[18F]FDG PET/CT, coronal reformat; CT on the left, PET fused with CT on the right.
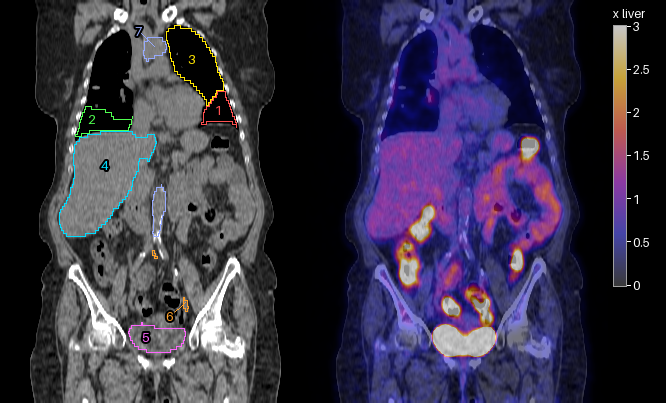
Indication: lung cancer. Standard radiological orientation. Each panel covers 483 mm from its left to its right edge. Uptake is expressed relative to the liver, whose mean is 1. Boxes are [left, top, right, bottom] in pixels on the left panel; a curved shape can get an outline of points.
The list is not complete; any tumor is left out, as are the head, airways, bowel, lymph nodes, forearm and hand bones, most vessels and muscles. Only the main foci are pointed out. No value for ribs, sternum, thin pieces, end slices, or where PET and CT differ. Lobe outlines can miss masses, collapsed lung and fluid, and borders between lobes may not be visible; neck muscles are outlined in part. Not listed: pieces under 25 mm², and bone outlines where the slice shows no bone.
The plane lies in the middle of the trunk.
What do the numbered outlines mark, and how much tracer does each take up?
1: left lower lobe, mean uptake 0.2 times the liver's
2: right lower lobe, mean uptake 0.4 times the liver's
3: left upper lobe, mean uptake 0.2 times the liver's
4: liver, here 1.1 times the whole liver's mean
5: urinary bladder, peak above 3 times the liver's mean, the top of the scale
6: left iliac or femoral vein
7: aorta, mean uptake 0.8 times the liver's
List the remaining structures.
Right middle lobe: [86, 84, 132, 118]; mean uptake 0.4 times the liver's
Right upper lobe: [89, 31, 131, 86]; mean uptake 0.3 times the liver's
Pancreas: [172, 153, 190, 165] and [139, 175, 150, 193]; mean uptake 0.6 times the liver's
Stomach: [180, 128, 209, 152] and [168, 137, 173, 143]; mean uptake 0.9 times the liver's; within 1 cm of its outline or inside it: peak uptake 2.1 times the liver's mean
Left thyroid lobe: [144, 0, 157, 15]
Right thyroid lobe: [132, 0, 144, 15]
Myocardium: outline 177,84 187,84 188,87 192,87 192,90 196,91 203,100 204,108 200,121 198,124 194,124 193,127 169,127 166,124 165,116 171,122 191,122 196,115 196,100 186,90 174,90
Left atrium: [160, 91, 171, 115] and [147, 91, 153, 99]
Right atrium: [133, 100, 155, 121]; mean uptake 0.8 times the liver's
Left ventricle: [165, 91, 196, 121]; mean uptake 0.7 times the liver's
Left common iliac artery: [157, 241, 168, 258]
Left iliac artery: [174, 269, 179, 277]
Right iliac artery: outline 150,244 150,249 146,250 145,255 140,262 140,265 138,266 136,271 133,271 133,262 136,261 140,253 143,253 144,250 146,250 147,247 150,246 and [120, 297, 125, 308]
Right external iliac vein: [121, 306, 126, 318]
Inferior vena cava: [143, 200, 149, 240] and [133, 119, 149, 136] and [136, 159, 149, 183]; mean uptake 0.8 times the liver's
Portal and splenic vein: [173, 162, 178, 168]
Pulmonary artery: [143, 59, 168, 77]; mean uptake 0.8 times the liver's
Left gluteus medius: [233, 275, 251, 333]; mean uptake 0.3 times the liver's
Right gluteus medius: [57, 287, 76, 336]; mean uptake 0.4 times the liver's
Left gluteus minimus: [222, 291, 235, 333]; mean uptake 0.2 times the liver's
Right gluteus minimus: [75, 284, 87, 336]; mean uptake 0.4 times the liver's
Left iliopsoas: [180, 259, 223, 311] and [213, 356, 222, 371]; mean uptake 0.3 times the liver's
Right iliopsoas: outline 119,269 125,269 126,272 124,286 118,300 115,318 110,318 109,315 106,315 103,306 98,302 92,287 102,297 109,297 114,278 and [90, 353, 100, 371]; mean uptake 0.4 times the liver's
Left ilium and acetabulum: outline 232,256 239,262 239,274 235,274 225,287 220,303 221,324 218,324 217,327 209,327 202,336 199,333 198,346 191,349 189,346 189,334 194,327 199,312 205,308 210,297 217,290 218,284 221,283 227,262; mean uptake 0.5 times the liver's
Left pubic bone: [162, 359, 174, 368]
Right ilium and acetabulum: outline 71,266 79,266 85,283 90,287 91,293 96,297 105,315 114,319 123,331 125,337 124,346 114,346 107,333 93,327 92,312 89,308 86,294 80,284 76,283 72,277 69,277; mean uptake 0.7 times the liver's
Right pubic bone: [138, 356, 149, 368]
Left clavicle: [163, 6, 176, 21]
Right clavicle: [114, 9, 126, 21]
Left femur: [201, 328, 244, 358] and [224, 397, 228, 402]; mean uptake 0.2 times the liver's
Right femur: [89, 328, 110, 349] and [70, 344, 79, 349] and [82, 397, 88, 402]; mean uptake 0.3 times the liver's
Right ribs: [108, 28, 118, 36] and [95, 41, 101, 49] and [87, 62, 91, 68] and [84, 78, 88, 86] and [81, 97, 85, 105] and [76, 112, 80, 121] and [72, 128, 75, 133] and [70, 144, 72, 152] and [68, 166, 72, 171]
Left ribs: [177, 19, 190, 27] and [197, 31, 204, 36] and [212, 47, 216, 55] and [218, 69, 222, 74] and [224, 84, 228, 93] and [230, 100, 234, 108] and [236, 116, 240, 121] and [240, 131, 243, 140] and [245, 156, 247, 165]
Increased uptake in or close to the urinary bladder lies at [126, 306, 189, 355]; peak above 3 times the liver's mean, the top of the scale.
A focus of increased uptake lies in the lower chest or upper abdomen, left of the midline, at [215, 137, 232, 158]; peak above 3 times the liver's mean, the top of the scale.
There is also increased uptake at [92, 241, 113, 286] and [205, 247, 217, 271] (brightest of these: peak above 3 times the liver's mean, the top of the scale), outside the named organs. Uptake is also increased at [103, 206, 128, 240], [136, 297, 154, 315] and [161, 287, 183, 305] (brightest of these: peak above 3 times the liver's mean, the top of the scale).